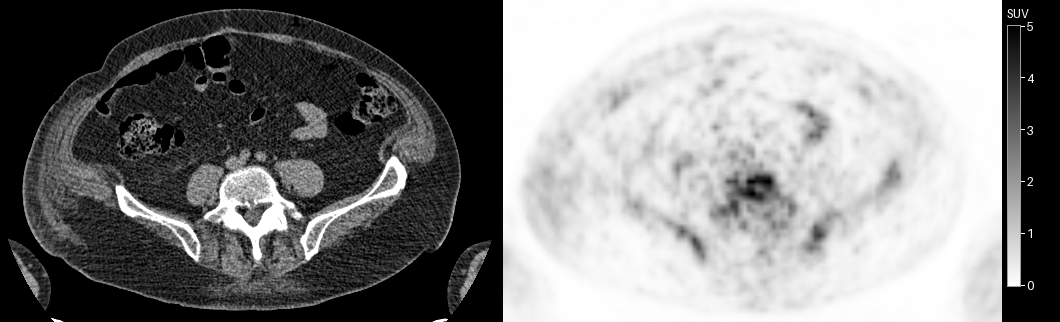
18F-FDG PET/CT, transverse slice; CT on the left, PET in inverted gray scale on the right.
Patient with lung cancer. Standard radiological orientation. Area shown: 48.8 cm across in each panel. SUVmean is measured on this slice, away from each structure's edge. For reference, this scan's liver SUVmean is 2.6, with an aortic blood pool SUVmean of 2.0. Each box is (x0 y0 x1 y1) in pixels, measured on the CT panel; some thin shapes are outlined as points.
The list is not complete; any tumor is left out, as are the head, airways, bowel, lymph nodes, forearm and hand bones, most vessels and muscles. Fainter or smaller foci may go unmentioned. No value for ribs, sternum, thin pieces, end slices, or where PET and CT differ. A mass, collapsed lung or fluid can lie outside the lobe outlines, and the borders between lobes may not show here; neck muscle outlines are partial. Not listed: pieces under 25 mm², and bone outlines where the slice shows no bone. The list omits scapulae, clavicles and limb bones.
Pelvic level.
Outlined structures:
Right iliac vein: (228 160 236 167)
Left deep back muscles: (265 234 301 273); SUVmean 0.9
Right deep back muscles: (203 230 251 276); SUVmean 0.7
Left gluteus medius: (323 197 393 246); SUVmean 0.7
Right gluteus medius: (138 220 179 246); SUVmean 0.6
Left psoas: (278 160 321 195); SUVmean 0.8
Right psoas: (186 165 221 204); SUVmean 1.0
Left hip bone: outline 392,155 397,156 406,172 404,186 397,194 362,204 335,218 323,231 317,252 307,260 301,238 310,222 368,195; SUVmean 2.0
Right hip bone: outline 120,184 150,212 188,225 199,241 199,260 187,254 180,239 168,227 121,211 115,192 115,187; SUVmean 2.0
Sacrum: (293 212 300 218)
Vertebra: outline 249,169 268,173 278,195 294,205 291,209 281,209 274,201 261,201 252,206 236,204 232,208 252,228 258,226 267,210 271,210 280,222 283,229 269,230 258,238 258,258 253,255 252,239 245,232 227,226 223,218 219,221 204,218 220,204 221,185 227,176; SUVmean 3.3